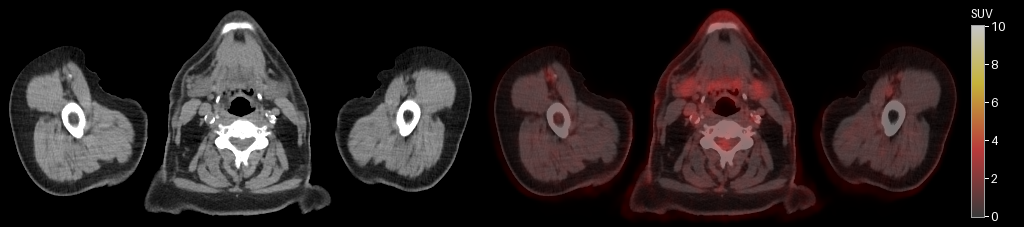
FDG PET/CT, transverse slice; CT on the left, PET fused with CT on the right.
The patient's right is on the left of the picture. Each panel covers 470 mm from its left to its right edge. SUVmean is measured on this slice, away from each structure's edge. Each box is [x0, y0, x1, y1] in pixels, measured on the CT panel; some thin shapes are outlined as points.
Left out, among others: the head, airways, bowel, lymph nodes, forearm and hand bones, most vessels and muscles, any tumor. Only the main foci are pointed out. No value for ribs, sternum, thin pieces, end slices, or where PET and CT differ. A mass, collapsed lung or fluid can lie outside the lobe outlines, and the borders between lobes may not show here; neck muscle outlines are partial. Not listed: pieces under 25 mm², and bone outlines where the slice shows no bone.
Middle of the neck.
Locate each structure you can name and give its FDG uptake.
Anatomy and uptake:
- Left humerus: [397, 100, 419, 135]; SUVmean about 0.2
- Right humerus: [62, 102, 84, 137]; SUVmean about 0.8
- Cervical vertebra: [215, 121, 268, 167]; SUVmean about 1.2